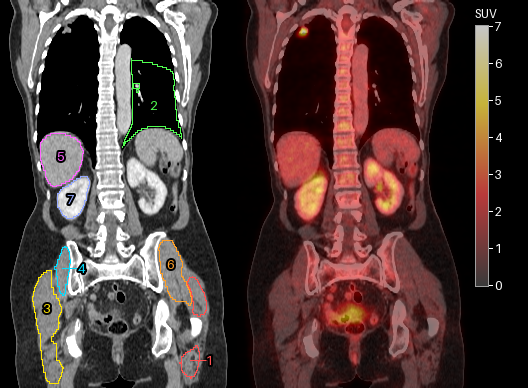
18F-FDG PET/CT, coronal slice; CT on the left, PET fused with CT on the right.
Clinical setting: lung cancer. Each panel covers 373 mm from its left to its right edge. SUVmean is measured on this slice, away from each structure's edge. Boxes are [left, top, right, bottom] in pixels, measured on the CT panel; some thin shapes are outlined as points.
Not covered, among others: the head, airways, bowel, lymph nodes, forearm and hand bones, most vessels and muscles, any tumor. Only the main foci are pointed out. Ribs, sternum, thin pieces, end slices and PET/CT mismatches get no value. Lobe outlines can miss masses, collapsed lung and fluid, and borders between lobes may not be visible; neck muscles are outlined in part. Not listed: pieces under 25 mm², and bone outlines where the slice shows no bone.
The plane lies in the back part of the trunk.
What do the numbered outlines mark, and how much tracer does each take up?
1: left gluteus maximus, mean SUV 0.8
2: lower lobe of the left lung, mean SUV 0.5
3: right gluteus maximus, mean SUV 0.8
4: right gluteus medius, mean SUV 1.1
5: liver, mean SUV 2.4
6: left gluteus medius, mean SUV 1.0
7: right kidney, mean SUV 3.7
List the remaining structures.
Left kidney: [126, 157, 166, 215]; mean SUV 3.3
Lower lobe of the right lung: [37, 62, 97, 166]; mean SUV 0.5
Upper lobe of the left lung: [120, 17, 172, 70]; mean SUV 0.5
Upper lobe of the right lung: [42, 17, 98, 80]; mean SUV 0.5
Spleen: [134, 129, 182, 164]; mean SUV 2.1
Aorta: [115, 45, 131, 134]; mean SUV 2.0
Left paraspinal muscles: [118, 0, 128, 8]
Right paraspinal muscles: [91, 0, 105, 8]
Left psoas muscle: [125, 182, 140, 231]; mean SUV 1.0
Right psoas muscle: [87, 182, 95, 218]
Left iliac bone: [140, 232, 164, 291]; mean SUV 1.7
Left pelvic bone: [152, 300, 171, 357]; mean SUV 0.9
Right iliac bone: [66, 240, 81, 293]; mean SUV 1.8
Right ischium: [66, 336, 80, 357]
Right pelvic bone: [75, 321, 79, 331]
Sacrum: [80, 255, 145, 290]; mean SUV 1.8
Left clavicle: [156, 0, 179, 10]; mean SUV 1.0
Right clavicle: [59, 0, 67, 3]
Left femur: [191, 319, 200, 336]
Left scapula: outline 167,7 171,11 181,11 184,15 183,38 189,49 190,64 189,87 185,104 181,104 185,85 181,43 175,28 165,21 163,16 163,11 and [181, 0, 195, 3]; mean SUV 1.4
Right scapula: outline 57,2 59,2 59,6 58,7 58,10 57,10 56,12 54,13 53,16 51,16 50,18 48,18 47,20 46,20 44,22 44,23 42,24 42,27 40,30 40,33 37,37 36,48 34,51 34,55 33,56 33,61 31,64 31,70 30,71 30,76 31,77 31,81 32,82 32,85 31,87 29,87 29,84 28,83 28,77 29,76 29,71 30,70 30,66 31,65 31,62 32,61 32,54 34,51 34,47 35,46 36,39 39,33 39,30 40,29 40,19 39,18 39,13 41,9 42,9 43,11 53,11 56,6 56,4; mean SUV 1.4
Vertebrae (parts of 18 levels): [107, 0, 115, 3] and [101, 6, 119, 14] and [91, 9, 105, 21] and [113, 11, 125, 21] and [99, 22, 117, 38] and [99, 39, 115, 51] and [98, 52, 114, 65] and [98, 66, 112, 78] and [98, 79, 112, 89] and [98, 92, 112, 104] and [96, 105, 114, 117] and [96, 118, 115, 132] and [96, 135, 119, 149] and [95, 152, 121, 168] and [97, 171, 123, 186] and [99, 191, 122, 207] and [116, 210, 123, 220] and [96, 212, 103, 222] and [88, 225, 105, 241] and [116, 227, 129, 239] and [87, 242, 103, 256] and [118, 242, 133, 256] and [106, 257, 115, 261]; mean SUV 2.6
Right ribs: [66, 9, 90, 18] and [52, 24, 59, 31] and [95, 24, 98, 29] and [45, 37, 51, 46] and [42, 51, 46, 57] and [38, 64, 44, 72] and [37, 82, 39, 93] and [36, 105, 39, 113] and [34, 131, 36, 141] and [38, 161, 39, 168] and [47, 189, 49, 198]
Left ribs: [126, 13, 136, 18] and [146, 17, 159, 25] and [119, 24, 121, 31] and [165, 34, 169, 40] and [169, 45, 173, 53] and [172, 58, 176, 66] and [175, 73, 178, 81] and [175, 90, 178, 100] and [177, 114, 181, 125] and [182, 141, 185, 149] and [183, 169, 186, 179]
On PET there is increased uptake at [132, 165, 139, 171], [143, 197, 156, 209] and [153, 180, 158, 188], in or next to the left kidney (brightest of these: SUV up to 5.0 here). On PET there is increased uptake at [64, 187, 67, 203], [71, 201, 78, 209] and [74, 174, 85, 194], in or next to the right kidney (highest among them: SUV up to 4.8 here).
Focal uptake in the right lung field, in or next to the upper lobe of the right lung, at [62, 28, 69, 35]: SUV up to 6.6 here.
There is also increased uptake at [102, 307, 123, 321] (SUV up to 4.9 here).